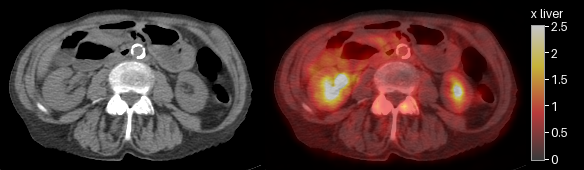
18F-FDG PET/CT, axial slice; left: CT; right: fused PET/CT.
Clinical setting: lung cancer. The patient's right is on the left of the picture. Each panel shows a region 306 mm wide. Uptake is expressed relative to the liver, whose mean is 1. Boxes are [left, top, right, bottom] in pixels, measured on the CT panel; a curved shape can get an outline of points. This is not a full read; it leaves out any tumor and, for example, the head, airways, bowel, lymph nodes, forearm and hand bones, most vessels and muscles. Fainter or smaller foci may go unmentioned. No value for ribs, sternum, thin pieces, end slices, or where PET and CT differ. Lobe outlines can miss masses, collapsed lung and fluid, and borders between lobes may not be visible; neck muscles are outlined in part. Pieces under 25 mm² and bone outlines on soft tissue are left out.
Abdomen.
Left kidney: [175, 72, 208, 112]. Right kidney: [43, 68, 85, 109]. Liver: [37, 41, 59, 76]. Stomach: [175, 44, 194, 63]. The aorta is at [131, 44, 145, 57]. The left deep back muscles are at [134, 112, 180, 151], mean uptake 0.4 times the liver's. Right deep back muscles [75, 112, 122, 152]: mean uptake 0.4 times the liver's. The left psoas is at [156, 73, 171, 100], mean uptake 0.5 times the liver's. Right psoas, [87, 69, 106, 98], mean uptake 0.6 times the liver's. Vertebrae (parts of two levels) at [111, 62, 145, 79] and outline 124,87 131,88 118,94 127,107 132,108 128,139 126,139 128,112 125,105 117,102 111,112 106,110 108,102 116,94 115,89 and [134, 88, 153, 113] and [112, 103, 126, 113] and [133, 104, 146, 113]. Right rib at [38, 104, 44, 111].
On PET there is increased uptake at [188, 84, 196, 97], in or next to the left kidney (peak above 2.5 times the liver's mean, the top of the scale). Increased uptake in or close to the right kidney lies at [59, 74, 83, 100]; peak above 2.5 times the liver's mean, the top of the scale.